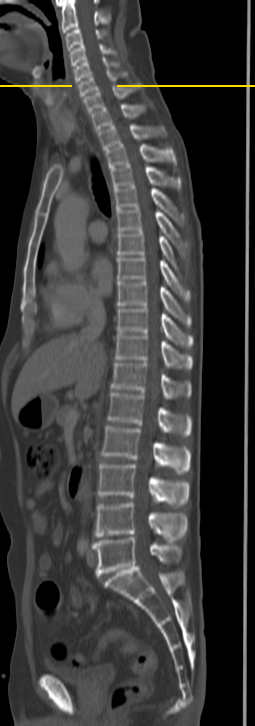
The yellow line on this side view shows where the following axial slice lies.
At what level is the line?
Level: C6.
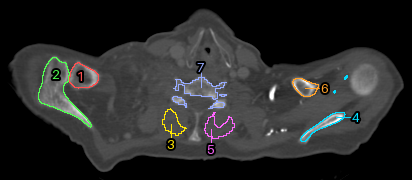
Transverse CT slice, bone window.
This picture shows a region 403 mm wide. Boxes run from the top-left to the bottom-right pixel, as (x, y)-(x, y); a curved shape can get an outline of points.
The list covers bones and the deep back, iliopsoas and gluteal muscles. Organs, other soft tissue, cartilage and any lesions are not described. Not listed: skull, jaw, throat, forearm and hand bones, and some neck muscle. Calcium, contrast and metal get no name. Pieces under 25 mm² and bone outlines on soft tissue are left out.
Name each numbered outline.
1: right clavicle
2: right scapula
3: right deep back muscles (part)
4: left scapula
5: left deep back muscles (part)
6: left clavicle
7: C6 vertebra
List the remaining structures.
Part of C7: (190, 126)-(200, 141)
Left humerus: (348, 63)-(377, 95)